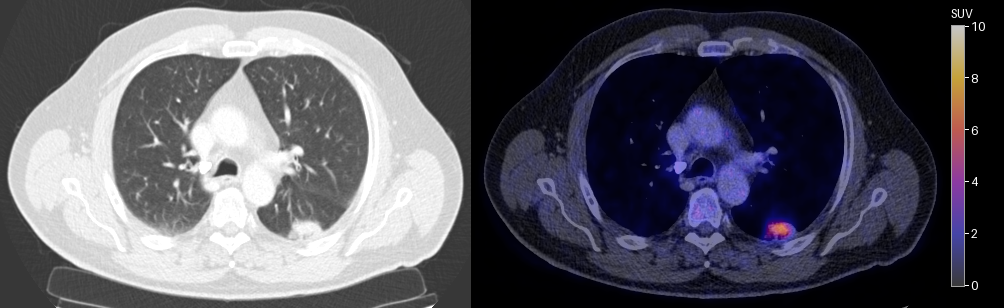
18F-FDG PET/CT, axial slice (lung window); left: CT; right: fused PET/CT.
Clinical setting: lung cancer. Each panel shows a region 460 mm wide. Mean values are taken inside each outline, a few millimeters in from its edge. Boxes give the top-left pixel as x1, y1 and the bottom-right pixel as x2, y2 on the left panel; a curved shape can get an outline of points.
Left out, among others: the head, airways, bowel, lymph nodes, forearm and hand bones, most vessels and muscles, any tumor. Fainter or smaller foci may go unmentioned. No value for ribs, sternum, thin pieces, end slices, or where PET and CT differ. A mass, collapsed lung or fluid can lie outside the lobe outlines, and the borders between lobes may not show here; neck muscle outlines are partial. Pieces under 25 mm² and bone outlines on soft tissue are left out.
Chest.
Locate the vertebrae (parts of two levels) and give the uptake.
At x1=214 y1=188 x2=247 y2=227 and x1=209 y1=233 x2=248 y2=252 and x1=229 y1=260 x2=233 y2=266; mean SUV 2.0.
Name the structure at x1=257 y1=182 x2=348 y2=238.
Lower lobe of the left lung, mean SUV 0.6.
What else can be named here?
Left paraspinal muscles: x1=236 y1=244 x2=276 y2=269; mean SUV 0.8
Right scapula: outline 67,178 78,181 90,213 98,222 114,230 123,249 118,248 113,235 106,228 90,217 84,202 77,195 67,191 63,184 63,180; mean SUV 0.9
Sternum: x1=223 y1=42 x2=256 y2=56
Aorta: x1=212 y1=108 x2=247 y2=146 and x1=242 y1=165 x2=273 y2=204; mean SUV 1.8
Upper lobe of the left lung: x1=243 y1=54 x2=368 y2=204; mean SUV 0.5
Right ribs: x1=129 y1=51 x2=167 y2=76 and outline 106,174 121,200 125,221 112,204 111,197 106,189 and x1=143 y1=236 x2=173 y2=249
Right paraspinal muscles: x1=185 y1=244 x2=225 y2=269; mean SUV 0.7
Upper lobe of the right lung: x1=112 y1=54 x2=239 y2=235; mean SUV 0.5
Left ribs: x1=316 y1=50 x2=322 y2=55 and outline 357,79 361,80 375,111 378,147 372,182 356,212 365,187 369,156 368,120 and x1=248 y1=215 x2=255 y2=227 and x1=297 y1=234 x2=338 y2=255
Left scapula: outline 402,188 410,191 410,198 401,207 390,211 383,225 362,239 348,253 353,242 361,234 374,230 382,222 386,212 395,202 397,192; mean SUV 1.0
Focal uptake in the chest, left of the midline, next to the lower lobe of the left lung, at x1=292 y1=221 x2=315 y2=237: SUV up to 6.9 here.